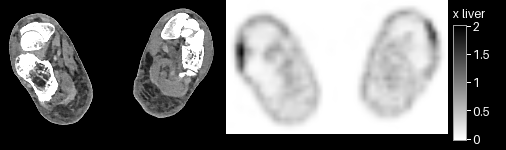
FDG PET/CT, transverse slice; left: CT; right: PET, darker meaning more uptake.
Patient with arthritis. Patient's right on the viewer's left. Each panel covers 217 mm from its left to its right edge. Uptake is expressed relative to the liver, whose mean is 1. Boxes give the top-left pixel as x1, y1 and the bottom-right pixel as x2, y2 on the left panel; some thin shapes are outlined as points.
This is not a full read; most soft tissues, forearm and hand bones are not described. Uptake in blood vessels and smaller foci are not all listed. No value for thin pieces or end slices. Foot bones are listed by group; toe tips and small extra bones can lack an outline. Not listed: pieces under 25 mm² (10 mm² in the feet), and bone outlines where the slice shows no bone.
Ankle or foot level.
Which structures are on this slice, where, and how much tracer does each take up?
Left tarsal bones, x1=163 y1=13 x2=203 y2=78, mean uptake 0.2 times the liver's. Right tarsal bones, x1=17 y1=22 x2=59 y2=103, mean uptake 0.1 times the liver's.
Focal uptake in the right ankle or foot, next to the right tarsal bones, at x1=10 y1=36 x2=20 y2=71: peak uptake 1.9 times the liver's mean. Focal uptake in the left ankle or foot, next to the left tarsal bones, at x1=199 y1=21 x2=210 y2=47: peak uptake 1.4 times the liver's mean. Blood vessels and other physiologic uptake can look like this, as can disease.